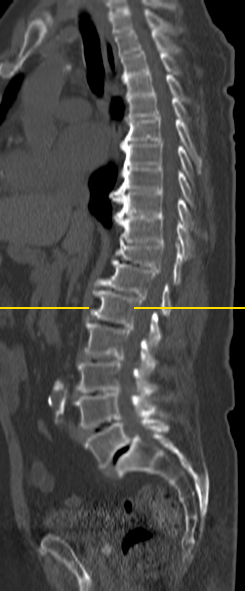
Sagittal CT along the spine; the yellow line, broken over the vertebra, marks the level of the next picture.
The line runs through the body of L1.
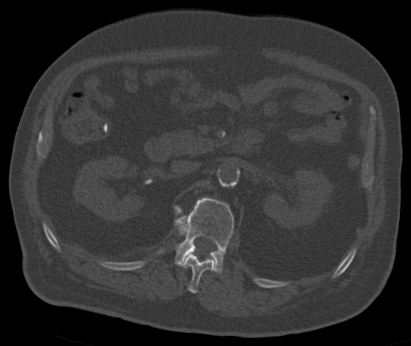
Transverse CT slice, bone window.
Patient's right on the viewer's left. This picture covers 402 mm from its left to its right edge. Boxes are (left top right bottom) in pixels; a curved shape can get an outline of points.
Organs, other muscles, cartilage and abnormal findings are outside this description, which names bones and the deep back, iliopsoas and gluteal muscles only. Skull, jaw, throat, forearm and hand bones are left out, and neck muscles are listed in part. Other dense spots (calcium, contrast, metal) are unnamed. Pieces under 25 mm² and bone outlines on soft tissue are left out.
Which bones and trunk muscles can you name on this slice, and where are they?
Part of T12: (183 254 214 293). L1 at (174 197 233 273). Left rib 10 at (364 178 373 186). Left rib 11 at (334 246 356 277). Left rib 12: (255 278 289 286). Right rib 10: (38 130 43 146). The right rib 11 is at (43 223 59 250). Right rib 12: (100 261 142 270). The left paraspinal muscles are at (203 271 269 313). The right paraspinal muscles are at (110 261 185 297).